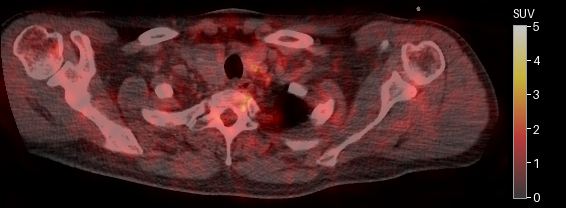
18F-FDG PET/CT, transverse slice; fused image.
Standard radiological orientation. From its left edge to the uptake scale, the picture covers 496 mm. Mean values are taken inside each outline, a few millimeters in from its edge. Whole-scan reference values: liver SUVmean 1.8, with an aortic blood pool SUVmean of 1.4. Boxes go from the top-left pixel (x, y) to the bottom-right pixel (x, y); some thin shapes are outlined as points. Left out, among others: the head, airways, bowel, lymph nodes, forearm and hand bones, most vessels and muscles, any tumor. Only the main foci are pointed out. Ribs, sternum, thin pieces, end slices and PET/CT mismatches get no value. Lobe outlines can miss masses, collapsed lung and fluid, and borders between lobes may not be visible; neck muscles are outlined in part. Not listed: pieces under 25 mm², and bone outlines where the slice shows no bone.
Level of the thoracic inlet.
On this slice:
- Left upper lobe: (275, 95) to (307, 122)
- Left thyroid lobe: (230, 49) to (263, 72); SUVmean 1.9, similar to the liver
- Right thyroid lobe: (200, 52) to (225, 83); SUVmean 0.8, below the liver
- Left deep back muscles: (235, 132) to (270, 164); SUVmean 0.9
- Right deep back muscles: (186, 129) to (223, 162); SUVmean 0.7
- Left clavicle: (264, 30) to (312, 47); SUVmean 1.1
- Right clavicle: (138, 28) to (177, 44); SUVmean 0.5
- Left humerus: (400, 41) to (444, 85); SUVmean 0.9
- Right humerus: (14, 26) to (63, 79); SUVmean 1.0
- Left scapula: outline (394, 71) (415, 86) (415, 94) (394, 103) (378, 123) (346, 145) (332, 165) (321, 162) (319, 160) (327, 150) (358, 133) (378, 116) (381, 106) (379, 84) and (381, 41) to (387, 48); SUVmean 0.8
- Right scapula: outline (75, 31) (87, 38) (93, 57) (95, 70) (89, 83) (90, 105) (97, 106) (104, 117) (128, 128) (140, 152) (129, 153) (105, 145) (97, 127) (66, 101) (63, 88) (47, 83) (64, 62) (76, 63) (79, 60) (80, 49) (71, 36); SUVmean 1.0
- Vertebrae (parts of two levels): (211, 89) to (245, 107) and outline (241, 106) (247, 111) (247, 116) (252, 121) (256, 121) (257, 127) (243, 128) (238, 131) (231, 138) (228, 146) (230, 153) (228, 153) (228, 141) (216, 125) (200, 130) (189, 128) (197, 118) (210, 114) (211, 108) (222, 108) (219, 114) (220, 122) (224, 128) (231, 128) (238, 119) (238, 115) (232, 108) and (226, 155) to (230, 164); SUVmean 1.1
- Right ribs: (155, 86) to (171, 97) and (143, 100) to (208, 125)
- Left ribs: (289, 83) to (305, 96) and (250, 100) to (258, 115) and (311, 100) to (333, 124) and (287, 141) to (317, 148)